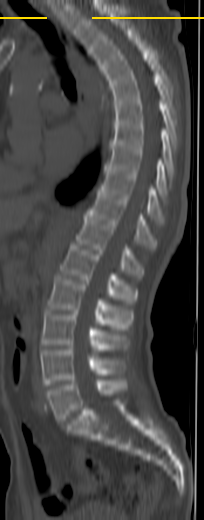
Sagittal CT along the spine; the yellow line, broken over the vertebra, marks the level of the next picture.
The line crosses the T2 vertebral body.
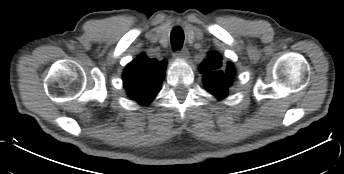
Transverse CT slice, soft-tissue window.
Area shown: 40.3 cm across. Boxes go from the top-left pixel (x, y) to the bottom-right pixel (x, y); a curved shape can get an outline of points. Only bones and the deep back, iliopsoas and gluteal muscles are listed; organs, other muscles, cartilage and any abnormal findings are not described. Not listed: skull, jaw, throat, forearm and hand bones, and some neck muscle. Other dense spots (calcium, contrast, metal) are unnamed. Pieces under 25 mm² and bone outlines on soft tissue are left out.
| Structure | Location |
|---|---|
| T2 vertebra | (167, 62) to (193, 84) |
| part of T3 | outline (191, 89) (205, 103) (186, 106) (182, 115) (177, 107) (158, 104) (171, 90) (177, 102) (182, 105) |
| left 1st rib | (225, 46) to (237, 61) |
| left 2nd rib | (238, 71) to (249, 83) |
| left 3rd rib | (224, 93) to (242, 104) and (195, 85) to (206, 94) |
| right 1st rib | (119, 53) to (131, 65) |
| right 2nd rib | (110, 77) to (122, 88) |
| right 3rd rib | (119, 98) to (136, 109) and (158, 84) to (167, 97) |
| left clavicle | (209, 25) to (233, 45) |
| right clavicle | (114, 30) to (138, 56) |
| left humerus | (273, 53) to (308, 93) |
| right humerus | (44, 60) to (86, 102) |
| left scapula | (254, 79) to (288, 99) and (284, 109) to (303, 124) |
| right scapula | (76, 69) to (107, 102) and (56, 117) to (79, 134) |
| left deep back muscles | (187, 106) to (210, 129) |
| right deep back muscles | (151, 107) to (177, 132) |